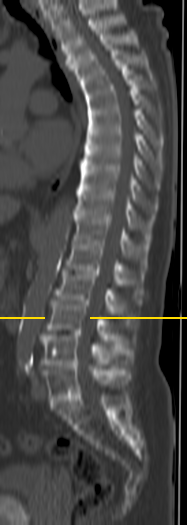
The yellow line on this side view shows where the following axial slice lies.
Level: L3.
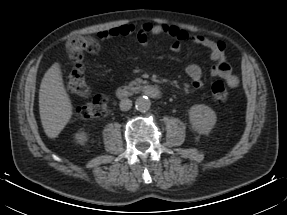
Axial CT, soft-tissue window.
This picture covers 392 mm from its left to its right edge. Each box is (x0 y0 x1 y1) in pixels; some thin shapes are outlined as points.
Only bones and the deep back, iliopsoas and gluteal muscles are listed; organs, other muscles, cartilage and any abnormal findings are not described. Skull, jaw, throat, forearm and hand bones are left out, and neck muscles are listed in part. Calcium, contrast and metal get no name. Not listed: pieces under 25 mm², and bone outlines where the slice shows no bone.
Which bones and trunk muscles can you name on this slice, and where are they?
Part of L2: (143 170 150 182). The L3 vertebra is at (116 117 171 163). Right 12th rib: (53 156 59 160). The left deep back muscles are at (152 156 194 187). The right deep back muscles are at (96 163 141 189). The left psoas is at (164 118 183 146). The right psoas is at (103 124 123 153).